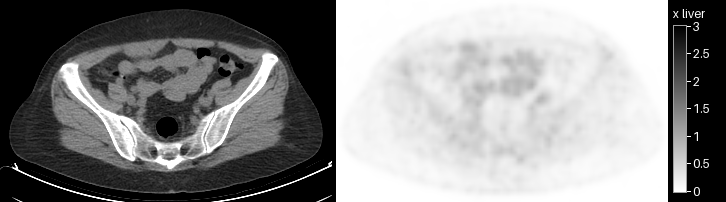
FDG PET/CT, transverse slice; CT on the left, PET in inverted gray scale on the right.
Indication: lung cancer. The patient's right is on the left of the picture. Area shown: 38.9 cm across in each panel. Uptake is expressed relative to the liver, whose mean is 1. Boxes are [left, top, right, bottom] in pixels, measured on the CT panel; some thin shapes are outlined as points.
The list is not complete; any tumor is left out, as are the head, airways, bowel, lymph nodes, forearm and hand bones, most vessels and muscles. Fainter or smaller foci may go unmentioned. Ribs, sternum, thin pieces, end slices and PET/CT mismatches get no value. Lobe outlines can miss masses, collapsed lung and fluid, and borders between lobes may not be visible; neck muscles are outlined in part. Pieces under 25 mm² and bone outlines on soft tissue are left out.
Pelvis.
Left iliac artery at [205, 91, 212, 98]. Right iliac artery at [128, 89, 137, 97]. The left iliac vein is at [199, 97, 211, 106]. The right iliac vein is at [127, 97, 135, 105]. Left deep back muscles at [181, 164, 189, 168]. The right deep back muscles are at [144, 162, 164, 170]. Left gluteus maximus, outline 272,122 278,123 280,127 278,136 272,143 216,165 203,165 206,159 233,139, mean uptake 0.2 times the liver's. Right gluteus maximus, outline 62,130 75,131 98,142 132,164 134,169 114,165 67,146 60,139, mean uptake 0.2 times the liver's. Left gluteus medius, outline 278,74 284,76 286,83 279,111 232,134 230,131 235,120 274,85, mean uptake 0.2 times the liver's. Right gluteus medius [52, 91, 109, 142]: mean uptake 0.3 times the liver's. The left gluteus minimus is at outline 270,78 273,79 271,86 252,103 244,106 244,104. Right gluteus minimus: [64, 89, 92, 113]. Left iliopsoas, outline 257,65 260,66 259,71 245,90 232,102 219,105 211,92 213,85 219,80 228,79 233,87, mean uptake 0.2 times the liver's. Right iliopsoas [82, 79, 126, 111]: mean uptake 0.3 times the liver's. Left ilium outline 265,53 274,55 277,60 264,83 236,111 222,142 208,152 205,134 211,114 234,102 248,88 259,73: mean uptake 0.5 times the liver's. Right ilium outline 67,63 77,65 81,84 97,104 123,118 122,124 133,143 132,160 118,152 101,118 63,80 60,69: mean uptake 0.5 times the liver's. Sacrum, outline 208,115 211,117 202,138 205,152 182,160 171,168 135,155 133,136 123,122 126,118 130,119 145,135 158,143 180,143 178,153 185,156 191,147 185,140 196,133 201,120, mean uptake 0.5 times the liver's.